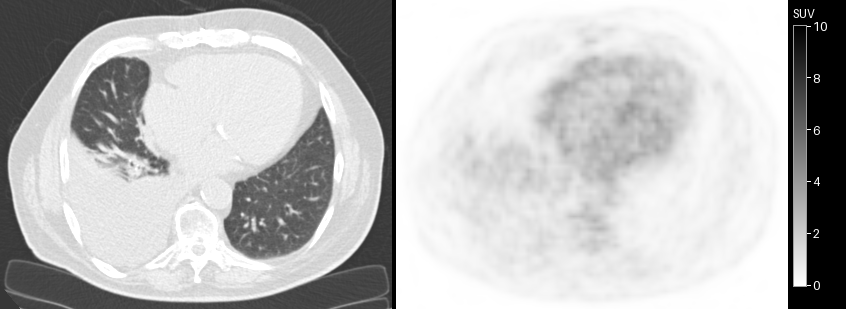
PET/CT with FDG, axial slice (lung window); CT on the left, PET in inverted gray scale on the right.
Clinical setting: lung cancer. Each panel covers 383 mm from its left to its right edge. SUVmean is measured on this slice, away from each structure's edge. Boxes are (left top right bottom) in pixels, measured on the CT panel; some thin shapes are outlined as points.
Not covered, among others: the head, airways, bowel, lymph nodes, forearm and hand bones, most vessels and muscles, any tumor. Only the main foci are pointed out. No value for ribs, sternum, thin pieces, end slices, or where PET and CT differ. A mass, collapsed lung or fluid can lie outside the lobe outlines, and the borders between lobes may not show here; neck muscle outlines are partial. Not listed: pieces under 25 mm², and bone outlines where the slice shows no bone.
Chest.
Structures:
- Left lower lobe: (223 155 333 258); SUVmean about 0.5
- Right middle lobe: (71 56 167 173) and (113 156 125 162); SUVmean about 0.5
- Left upper lobe: (283 107 335 158); SUVmean about 0.4
- Myocardium: outline 271,62 281,62 298,73 302,87 301,114 295,129 278,151 265,160 251,163 242,157 243,153 262,146 288,118 294,100 291,76 287,72 272,71 259,78 227,119 221,132 215,128 214,115 226,96 246,76; SUVmean about 2.4
- Left atrium: (186 138 236 169); SUVmean about 2.8
- Right atrium: (145 84 210 151); SUVmean about 2.3
- Left ventricle: (222 72 293 154); SUVmean about 2.4
- Right ventricle: (174 53 273 117); SUVmean about 2.2
- Aorta: (202 178 231 208); SUVmean about 1.8
- Left deep back muscles: (203 266 251 285); SUVmean about 0.8
- Right deep back muscles: (148 264 191 285); SUVmean about 0.7
- Sternum: (177 29 211 47)
- Vertebrae (parts of two levels): (177 206 229 269) and (190 261 205 274); SUVmean about 1.8
- Right ribs: outline 105,45 108,50 111,47 113,49 107,52 105,49 99,55 105,60 88,73 82,85 72,95 75,84 85,71 92,56 and (60 142 68 181) and (65 204 81 243) and (148 244 177 267) and (94 259 125 277)
- Left ribs: (271 39 301 63) and (320 84 335 121) and (334 153 342 181) and (309 207 331 248) and outline 219,242 222,242 231,253 254,263 265,264 268,268 248,268 235,265 219,250